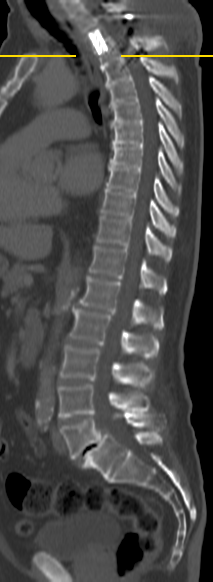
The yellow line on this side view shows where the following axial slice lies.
The line crosses the T3 vertebral body.
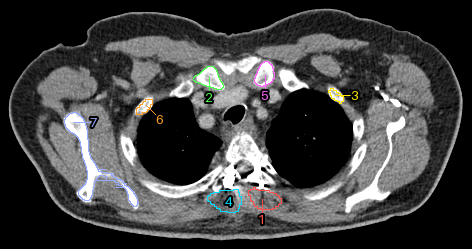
CT, axial slice, soft-tissue window.
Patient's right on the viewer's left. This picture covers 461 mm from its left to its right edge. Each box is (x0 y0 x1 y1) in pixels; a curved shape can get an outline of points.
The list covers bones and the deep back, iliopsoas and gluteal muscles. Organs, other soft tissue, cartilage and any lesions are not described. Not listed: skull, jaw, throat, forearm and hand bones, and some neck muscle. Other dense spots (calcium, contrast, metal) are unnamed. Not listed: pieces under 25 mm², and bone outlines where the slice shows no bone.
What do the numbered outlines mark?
1: left paraspinal muscles
2: right clavicle
3: left rib
4: right paraspinal muscles
5: left clavicle
6: right rib
7: right scapula
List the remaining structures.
Part of T2: (239 136 253 143)
T3: (227 139 259 163)
Part of T4: (247 168 258 180) and (264 176 273 189)
Sternum: (217 57 259 73)
Left scapula: outline 400,117 404,125 391,136 391,153 378,178 378,188 388,194 381,199 360,200 347,210 346,199 363,184 370,184 382,166 389,151 387,125
Right ribs: (170 84 189 99) and (122 136 135 164) and outline 221,165 220,172 211,183 190,194 171,197 147,186 147,182 150,182 160,187 183,187 199,181
Left ribs: (282 72 307 91) and (353 119 363 140) and (350 145 364 172) and (264 159 274 173) and (313 189 333 198)